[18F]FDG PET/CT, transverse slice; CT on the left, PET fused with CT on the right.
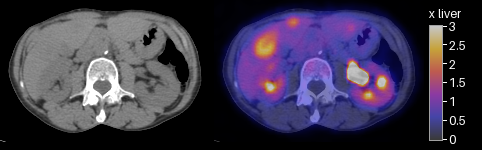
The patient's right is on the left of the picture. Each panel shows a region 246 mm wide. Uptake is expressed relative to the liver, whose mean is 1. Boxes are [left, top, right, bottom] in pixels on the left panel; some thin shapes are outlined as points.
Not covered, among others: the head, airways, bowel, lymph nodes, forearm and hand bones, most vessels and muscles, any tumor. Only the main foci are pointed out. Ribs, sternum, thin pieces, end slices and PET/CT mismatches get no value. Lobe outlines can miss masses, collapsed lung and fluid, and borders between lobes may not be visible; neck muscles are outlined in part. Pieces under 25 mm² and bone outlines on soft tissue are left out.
The slice passes through the abdomen.
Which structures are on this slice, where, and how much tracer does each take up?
Structures:
- Left kidney: [136, 63, 179, 104]; mean uptake 1.8 times the liver's
- Right kidney: [40, 60, 68, 99]; mean uptake 1.3 times the liver's
- Liver: outline 84,16 93,17 99,22 79,47 60,53 56,61 48,65 40,77 42,94 38,99 32,98 23,80 23,64 35,37 52,24 and [107, 17, 149, 36]; mean uptake on this slice 1.1 times the whole liver's mean away from the focus
- Pancreas: [118, 42, 135, 59] and [90, 30, 106, 41]
- Stomach: [135, 27, 163, 57]; mean uptake 0.7 times the liver's; in or next to it: peak over 3 x liver, where the scale ends
- Aorta: [94, 41, 108, 54]
- Inferior vena cava: [77, 46, 93, 59]
- Left deep back muscles: [108, 99, 151, 127]; mean uptake 0.3 times the liver's
- Right deep back muscles: [49, 102, 95, 128]; mean uptake 0.3 times the liver's
- Left psoas: [119, 63, 134, 89]; mean uptake 0.2 times the liver's
- Right psoas: [70, 68, 83, 91]; mean uptake 0.3 times the liver's
- Vertebrae (parts of two levels): outline 100,58 114,64 118,85 133,96 122,95 118,102 110,94 103,98 95,94 84,105 84,96 74,95 85,88 90,63 and [90, 96, 97, 104] and [97, 111, 104, 121]; mean uptake 0.8 times the liver's
On PET there is increased uptake at [133, 61, 154, 85], [150, 91, 158, 98] and [162, 76, 172, 88], in or next to the left kidney (brightest of these: peak over 3 x liver, where the scale ends). Increased uptake in or close to the right kidney lies at [50, 81, 62, 91]; peak over 3 x liver, where the scale ends.
Focal uptake over the liver, at [42, 39, 59, 55]: peak uptake 2.6 times the liver's mean.